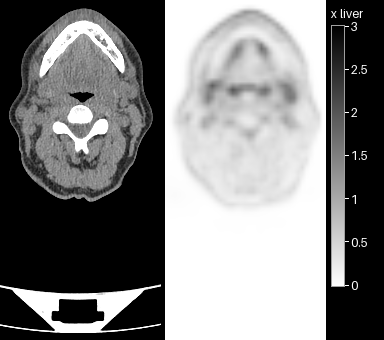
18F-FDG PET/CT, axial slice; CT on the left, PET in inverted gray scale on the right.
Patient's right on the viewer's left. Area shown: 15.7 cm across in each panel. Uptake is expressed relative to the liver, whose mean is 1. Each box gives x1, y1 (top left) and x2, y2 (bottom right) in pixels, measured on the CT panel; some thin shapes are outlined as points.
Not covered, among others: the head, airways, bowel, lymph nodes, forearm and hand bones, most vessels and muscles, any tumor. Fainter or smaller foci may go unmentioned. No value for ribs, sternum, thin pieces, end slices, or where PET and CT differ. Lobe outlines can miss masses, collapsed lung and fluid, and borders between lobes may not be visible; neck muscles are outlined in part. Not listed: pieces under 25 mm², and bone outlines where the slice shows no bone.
Level of the middle cervical spine.
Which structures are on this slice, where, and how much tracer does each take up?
Cervical vertebrae (parts of two levels): x1=70 y1=105 x2=90 y2=121 and x1=94 y1=119 x2=107 y2=127 and x1=54 y1=122 x2=65 y2=131 and outline 94,125 105,128 105,132 91,135 85,141 87,154 81,147 76,151 76,141 67,132 56,132 56,128 65,127 74,138 84,139 90,134; mean uptake 0.5 times the liver's
There is a focus of increased uptake at the level of the middle of the neck, right of the midline, in front of the spine (peak uptake 1.9 times the liver's mean), at x1=42 y1=82 x2=54 y2=100. A focus of increased uptake lies at the level of the middle of the neck, right of the midline, in front of the spine, at x1=63 y1=86 x2=78 y2=94; peak uptake 1.9 times the liver's mean. There is a focus of increased uptake at the level of the middle of the neck, left of the midline, in front of the spine (peak uptake 1.7 times the liver's mean), at x1=94 y1=87 x2=104 y2=94. Focal uptake at the level of the middle of the neck, far left of the midline, at x1=117 y1=84 x2=129 y2=101: peak uptake 1.6 times the liver's mean.